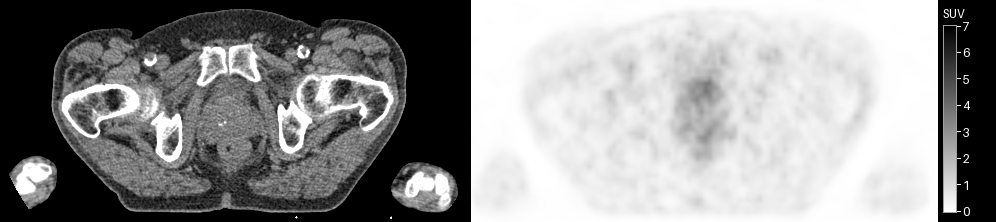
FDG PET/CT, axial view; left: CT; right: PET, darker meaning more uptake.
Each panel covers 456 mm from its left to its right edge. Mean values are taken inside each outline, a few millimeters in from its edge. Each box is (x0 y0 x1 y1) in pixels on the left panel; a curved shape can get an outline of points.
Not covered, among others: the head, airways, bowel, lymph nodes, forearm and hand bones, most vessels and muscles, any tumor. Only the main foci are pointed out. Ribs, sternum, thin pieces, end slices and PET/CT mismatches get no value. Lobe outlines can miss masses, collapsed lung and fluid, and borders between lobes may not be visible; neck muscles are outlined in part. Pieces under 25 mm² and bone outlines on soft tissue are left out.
Pelvis.
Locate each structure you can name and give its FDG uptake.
Outlined structures:
Urinary bladder: (217 80 241 90)
Left femoral artery: (298 45 308 58)
Right femoral artery: (144 54 156 64)
Left femoral vein: (286 48 297 62)
Right femoral vein: (157 56 166 67)
Left gluteus maximus: (252 129 373 196); SUVmean 0.5
Right gluteus maximus: (86 140 205 195); SUVmean 0.5
Left iliopsoas: (315 46 343 67); SUVmean 0.6
Right iliopsoas: (112 59 139 79); SUVmean 0.7
Left ischium: (278 103 311 153); SUVmean 0.6
Left pubic bone: (229 45 259 81); SUVmean 1.5
Right ischium: (155 114 182 161); SUVmean 0.8
Right pubic bone: (198 46 225 85); SUVmean 1.3
Left femur: (296 73 393 130); SUVmean 0.5
Right femur: (62 83 159 138); SUVmean 0.4